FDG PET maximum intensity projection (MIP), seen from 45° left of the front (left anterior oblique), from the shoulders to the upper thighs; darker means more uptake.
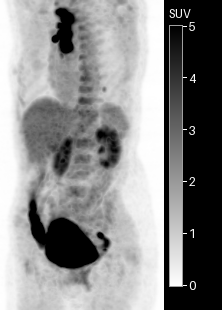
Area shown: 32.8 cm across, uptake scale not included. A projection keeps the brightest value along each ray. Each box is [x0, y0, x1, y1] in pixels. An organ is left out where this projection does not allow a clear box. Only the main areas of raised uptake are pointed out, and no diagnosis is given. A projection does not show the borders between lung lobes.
| Structure | Location | Uptake |
|---|---|---|
| liver | [19, 97, 99, 169] | around SUV 2.7 as projected |
| spleen | [96, 101, 130, 132] | around SUV 2.1 as projected |
| left kidney | [91, 122, 124, 172] | peak above the display maximum of SUV 5 |
| right kidney | [47, 135, 77, 178] | peak above the display maximum of SUV 5 |
| bladder | [31, 216, 102, 270] | peak above the display maximum of SUV 5 |
An area of increased uptake lies in the chest, right of the midline, covering [51, 6, 76, 54]; peak above the display maximum of SUV 5.
Further areas of uptake project over the abdomen or pelvis at [27, 198, 43, 235] and [96, 231, 110, 248]; brightest of these: peak above the display maximum of SUV 5.